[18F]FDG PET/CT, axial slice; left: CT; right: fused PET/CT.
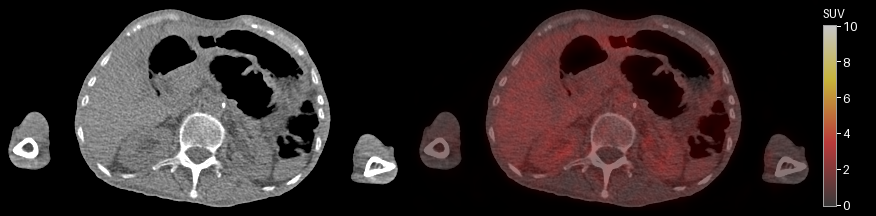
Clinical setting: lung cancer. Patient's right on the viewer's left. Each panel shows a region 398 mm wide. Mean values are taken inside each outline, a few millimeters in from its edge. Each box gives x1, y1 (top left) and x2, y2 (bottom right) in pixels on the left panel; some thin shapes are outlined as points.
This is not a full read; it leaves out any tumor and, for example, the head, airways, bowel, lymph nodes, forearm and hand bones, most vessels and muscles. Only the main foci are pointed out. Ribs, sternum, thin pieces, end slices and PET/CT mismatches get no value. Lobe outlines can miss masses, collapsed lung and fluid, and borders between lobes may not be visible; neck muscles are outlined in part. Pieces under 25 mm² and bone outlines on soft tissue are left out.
The slice passes through the abdomen.
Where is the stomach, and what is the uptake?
At x1=264 y1=49 x2=304 y2=128 and x1=184 y1=36 x2=218 y2=55; SUVmean 0.6.
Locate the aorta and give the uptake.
At x1=204 y1=96 x2=224 y2=113; SUVmean 1.5.
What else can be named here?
Liver: outline 150,29 212,33 190,36 171,33 153,46 144,63 147,81 153,95 170,105 169,113 163,121 150,128 134,130 122,139 112,161 104,164 94,156 85,136 85,116 91,96 117,46; SUVmean 1.7
Right ribs: x1=102 y1=56 x2=109 y2=64 and x1=88 y1=77 x2=95 y2=84 and x1=82 y1=96 x2=87 y2=104 and x1=77 y1=128 x2=83 y2=139 and x1=97 y1=163 x2=109 y2=175 and x1=122 y1=174 x2=132 y2=176
Left deep back muscles: x1=201 y1=173 x2=252 y2=202; SUVmean 0.8
Vertebra: outline 196,112 220,123 223,139 213,151 200,145 184,149 184,155 196,165 210,157 220,163 220,173 216,172 215,164 200,169 195,183 196,196 191,196 192,168 181,162 173,170 172,164 156,165 172,159 181,151 179,129 184,120; SUVmean 1.3
Inferior vena cava: x1=170 y1=94 x2=190 y2=115; SUVmean 1.6
Pancreas: x1=171 y1=66 x2=201 y2=93; SUVmean 1.4
Left kidney: x1=251 y1=139 x2=270 y2=175 and x1=233 y1=149 x2=243 y2=162; SUVmean 1.8
Right kidney: x1=119 y1=128 x2=170 y2=167; SUVmean 1.9
Right humerus: x1=13 y1=137 x2=37 y2=158; SUVmean 0.8
Left ribs: x1=311 y1=69 x2=317 y2=82 and x1=318 y1=96 x2=323 y2=104 and x1=319 y1=108 x2=323 y2=116 and x1=316 y1=139 x2=320 y2=148 and x1=288 y1=174 x2=300 y2=184
Spleen: x1=274 y1=159 x2=304 y2=179; SUVmean 1.4
Right deep back muscles: x1=144 y1=169 x2=190 y2=195; SUVmean 0.8
Left humerus: x1=364 y1=156 x2=394 y2=176; SUVmean 0.6